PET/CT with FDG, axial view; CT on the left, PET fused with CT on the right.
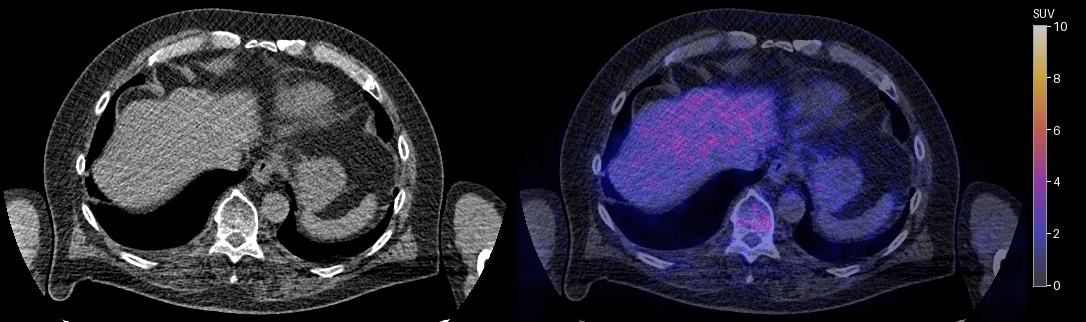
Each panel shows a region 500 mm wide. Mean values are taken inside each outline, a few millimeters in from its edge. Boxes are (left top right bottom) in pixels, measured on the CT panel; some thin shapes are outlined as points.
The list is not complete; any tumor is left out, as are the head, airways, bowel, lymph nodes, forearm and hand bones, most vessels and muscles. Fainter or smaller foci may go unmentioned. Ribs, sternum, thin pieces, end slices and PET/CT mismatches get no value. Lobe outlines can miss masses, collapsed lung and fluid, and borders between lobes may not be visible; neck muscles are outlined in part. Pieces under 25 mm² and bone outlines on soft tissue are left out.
Level of the lung bases and upper abdomen.
Liver (91 88 259 211): SUVmean about 2.5. Left lower lobe outline 291,205 294,230 315,245 354,242 382,223 391,208 391,213 384,231 364,250 331,261 312,261 298,256 278,239 278,231 288,217: SUVmean about 0.5. The right lower lobe is at (92 171 245 248) and outline 118,91 114,98 110,130 96,153 89,159 100,118 and (86 178 99 196), SUVmean about 0.5. Right middle lobe: (124 75 142 87). Left upper lobe at outline 366,94 371,95 379,103 390,120 391,131 387,137 378,131 375,116 377,112. The spleen is at (300 194 377 239), SUVmean about 1.3. Stomach, (294 157 347 210), SUVmean about 1.7. Right ventricle (275 83 330 114): SUVmean about 1.1. Aorta (261 192 288 222): SUVmean about 1.2. Inferior vena cava (206 149 242 170): SUVmean about 1.9. The left deep back muscles are at (240 258 307 296), SUVmean about 0.6. Right deep back muscles, (164 252 227 285), SUVmean about 0.7. Left humerus at (478 249 489 263). Vertebrae (parts of two levels), (209 191 263 261) and (230 276 235 282), SUVmean about 2.4. The right ribs are at (97 92 110 113) and (77 154 83 173) and (81 205 97 228) and (121 252 156 267). The left ribs are at (352 66 380 99) and (398 135 407 159) and (395 191 404 211) and (369 231 391 254) and (312 265 344 276).